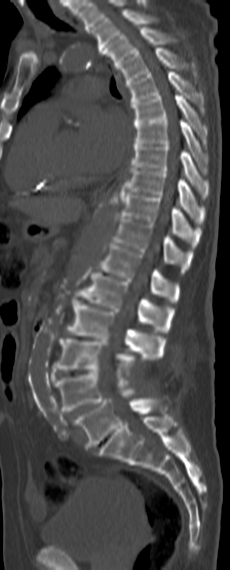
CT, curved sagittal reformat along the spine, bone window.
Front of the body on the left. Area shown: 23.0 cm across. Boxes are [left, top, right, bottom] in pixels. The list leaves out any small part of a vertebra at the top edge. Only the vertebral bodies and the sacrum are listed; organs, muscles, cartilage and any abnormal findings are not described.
C7 at [67, 0, 80, 10] (only partly shown). T1 at [81, 5, 101, 26]. T2 at [96, 21, 116, 43]. T3: [107, 38, 133, 62]. T4: [122, 56, 146, 78]. T5 at [131, 78, 155, 98]. T6: [134, 99, 164, 122]. The T7 vertebra is at [136, 122, 167, 143]. T8 at [134, 147, 167, 167]. The T9 vertebra is at [130, 171, 164, 194]. T10 at [125, 195, 158, 221]. T11 at [119, 222, 152, 249]. T12 at [102, 247, 140, 277]. The L1 vertebra is at [84, 273, 127, 308]. L2 at [72, 306, 113, 337]. L3: [57, 339, 99, 368]. The L4 vertebra is at [58, 373, 99, 410]. L5 at [79, 401, 117, 444]. The sacrum and coccyx are at [98, 417, 206, 548].